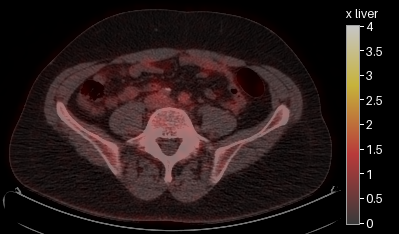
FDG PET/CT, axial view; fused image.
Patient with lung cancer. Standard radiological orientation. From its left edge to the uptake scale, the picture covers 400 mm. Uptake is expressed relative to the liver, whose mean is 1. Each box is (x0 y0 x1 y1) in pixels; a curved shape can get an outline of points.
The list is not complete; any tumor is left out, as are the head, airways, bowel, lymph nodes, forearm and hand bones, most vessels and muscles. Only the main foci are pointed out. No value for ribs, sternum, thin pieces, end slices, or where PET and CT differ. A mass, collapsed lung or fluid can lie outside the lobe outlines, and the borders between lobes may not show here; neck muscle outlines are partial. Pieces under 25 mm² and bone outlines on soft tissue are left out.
Pelvis.
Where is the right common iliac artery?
At (159 87 169 98).
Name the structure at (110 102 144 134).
Right psoas, mean uptake 0.3 times the liver's.
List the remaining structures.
Right common iliac vein: (145 95 158 107)
Left common iliac artery: (178 93 190 103)
Left psoas: (200 106 233 135); mean uptake 0.2 times the liver's
Right iliacus: (79 121 107 137)
Left ilium: outline 282,105 288,110 286,122 244,144 231,158 220,178 213,182 211,173 217,149 259,132; mean uptake 0.5 times the liver's
Left gluteus medius: outline 278,128 282,134 267,153 237,172 227,171 241,149; mean uptake 0.2 times the liver's
Left common iliac vein: (160 99 173 104)
Vertebra: outline 164,108 174,108 185,113 194,131 206,140 192,144 190,151 172,165 169,181 165,180 165,165 159,158 148,152 143,144 128,142 144,131 156,111; mean uptake 0.6 times the liver's
Left deep back muscles: (174 163 208 200); mean uptake 0.2 times the liver's
Right ilium: outline 59,102 80,126 116,146 120,171 118,174 114,174 92,144 60,118 57,111; mean uptake 0.6 times the liver's
Right gluteus medius: outline 63,128 70,129 88,142 101,157 103,165 96,166 81,155 63,134; mean uptake 0.3 times the liver's
Right deep back muscles: (123 155 163 197); mean uptake 0.2 times the liver's
Left iliopsoas: (223 130 249 143)